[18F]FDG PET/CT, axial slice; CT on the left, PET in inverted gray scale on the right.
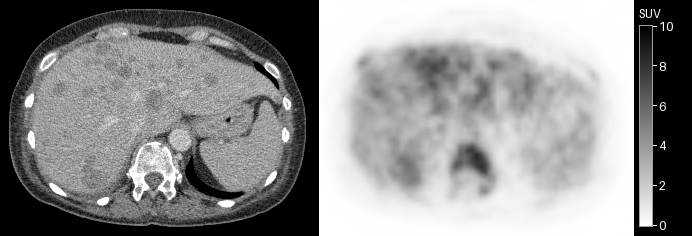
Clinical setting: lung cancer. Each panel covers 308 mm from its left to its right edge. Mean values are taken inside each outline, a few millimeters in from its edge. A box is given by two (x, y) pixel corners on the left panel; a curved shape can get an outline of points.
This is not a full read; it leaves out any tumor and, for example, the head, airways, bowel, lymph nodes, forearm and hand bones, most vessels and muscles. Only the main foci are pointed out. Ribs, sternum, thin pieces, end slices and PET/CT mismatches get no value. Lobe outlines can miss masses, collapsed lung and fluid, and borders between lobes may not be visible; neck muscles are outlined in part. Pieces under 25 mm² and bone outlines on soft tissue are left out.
Level of the lung bases and upper abdomen.
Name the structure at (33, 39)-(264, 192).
Liver, SUVmean 3.0.
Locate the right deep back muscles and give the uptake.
At (110, 195)-(150, 215); SUVmean 0.7.
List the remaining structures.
Left lower lobe: outline (190, 161) (193, 174) (202, 184) (218, 192) (235, 195) (219, 197) (207, 194) (194, 186) (185, 172) and (258, 65)-(277, 83)
Vertebra: (129, 143)-(176, 200); SUVmean 3.2 away from the focus
Inferior vena cava: (130, 118)-(146, 134)
Spleen: (199, 101)-(280, 191); SUVmean 2.8
Left ribs: (264, 62)-(278, 77) and (284, 98)-(289, 108) and (282, 129)-(289, 140) and (265, 172)-(275, 185) and (219, 201)-(233, 206)
Stomach: (193, 102)-(252, 141); SUVmean 2.2
Left deep back muscles: (159, 195)-(215, 217); SUVmean 0.5
Right ribs: (41, 53)-(55, 69) and (25, 93)-(33, 106) and (28, 130)-(33, 146) and (50, 182)-(66, 195) and (98, 198)-(107, 205)
Aorta: (168, 129)-(190, 151); SUVmean 1.6
There is a focus of increased uptake in the spine (peak SUV 8.2 in this picture), at (133, 143)-(170, 176).
There is also increased uptake at (86, 49)-(138, 112), (145, 76)-(170, 108), (204, 74)-(213, 96) and (138, 59)-(151, 72) (brightest of these: peak SUV 7.3 in this picture).